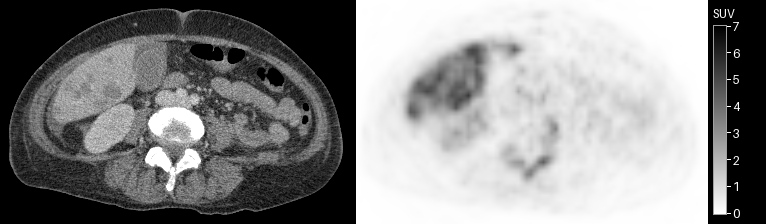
PET/CT with FDG, transverse slice; left: CT; right: PET, darker meaning more uptake.
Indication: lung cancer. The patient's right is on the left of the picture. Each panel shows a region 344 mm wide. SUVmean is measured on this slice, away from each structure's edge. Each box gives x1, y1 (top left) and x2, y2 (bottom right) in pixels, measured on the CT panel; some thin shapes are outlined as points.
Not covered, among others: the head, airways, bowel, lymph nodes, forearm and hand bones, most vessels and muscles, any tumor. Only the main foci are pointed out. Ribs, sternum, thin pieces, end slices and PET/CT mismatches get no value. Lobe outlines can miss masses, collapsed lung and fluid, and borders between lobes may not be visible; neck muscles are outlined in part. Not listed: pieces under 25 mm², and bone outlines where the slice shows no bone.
Abdominal level.
| Structure | Location | Uptake |
|---|---|---|
| gallbladder | x1=134 y1=46 x2=165 y2=88 | SUVmean about 0.9 |
| right kidney | x1=84 y1=104 x2=134 y2=151 | SUVmean about 2.0 |
| liver | x1=54 y1=44 x2=136 y2=122 | SUVmean about 3.1 |
| left common iliac artery | x1=191 y1=93 x2=199 y2=105 | - |
| right common iliac artery | x1=175 y1=89 x2=186 y2=97 | - |
| left common iliac vein | x1=177 y1=98 x2=188 y2=106 | - |
| right common iliac vein | x1=160 y1=93 x2=171 y2=103 | - |
| inferior vena cava | x1=157 y1=90 x2=173 y2=103 | - |
| left deep back muscles | x1=178 y1=163 x2=240 y2=202 | SUVmean about 0.6 |
| right deep back muscles | x1=104 y1=158 x2=163 y2=200 | SUVmean about 0.7 |
| left psoas | x1=206 y1=116 x2=230 y2=148 | SUVmean about 0.8 |
| right psoas | x1=127 y1=109 x2=148 y2=142 | SUVmean about 0.8 |
| vertebrae (parts of two levels) | x1=149 y1=108 x2=203 y2=139 and x1=145 y1=148 x2=160 y2=162 and x1=185 y1=149 x2=200 y2=162 and outline 159,152 163,152 172,168 176,167 184,155 191,157 197,165 179,171 171,190 167,190 165,186 168,172 160,165 150,164 150,160 | - |
On PET there is increased uptake at x1=99 y1=98 x2=106 y2=105, in or next to the right kidney (peak SUV 5.0 in this picture).
There is also increased uptake at x1=113 y1=49 x2=120 y2=54 (peak SUV 5.1 in this picture).